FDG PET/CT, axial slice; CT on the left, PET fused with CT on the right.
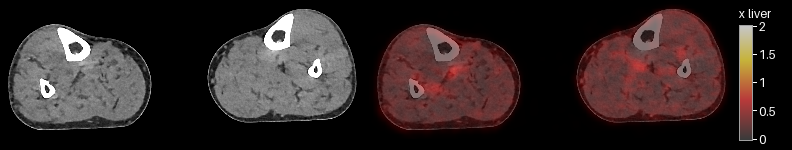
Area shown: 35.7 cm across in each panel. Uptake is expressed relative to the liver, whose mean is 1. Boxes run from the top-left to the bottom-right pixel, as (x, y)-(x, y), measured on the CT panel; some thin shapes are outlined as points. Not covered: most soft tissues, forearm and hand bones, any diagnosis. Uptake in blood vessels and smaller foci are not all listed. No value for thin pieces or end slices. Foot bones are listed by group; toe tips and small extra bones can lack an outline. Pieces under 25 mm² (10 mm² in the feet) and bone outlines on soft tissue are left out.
The slice passes through the lower legs.
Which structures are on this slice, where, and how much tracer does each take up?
| Structure | Location | Uptake |
|---|---|---|
| left fibula | (308, 58)-(322, 77) | - |
| right fibula | (39, 78)-(55, 97) | - |
| left tibia | (265, 13)-(293, 51) | mean uptake 0.1 times the liver's |
| right tibia | (58, 27)-(90, 61) | mean uptake 0.1 times the liver's |